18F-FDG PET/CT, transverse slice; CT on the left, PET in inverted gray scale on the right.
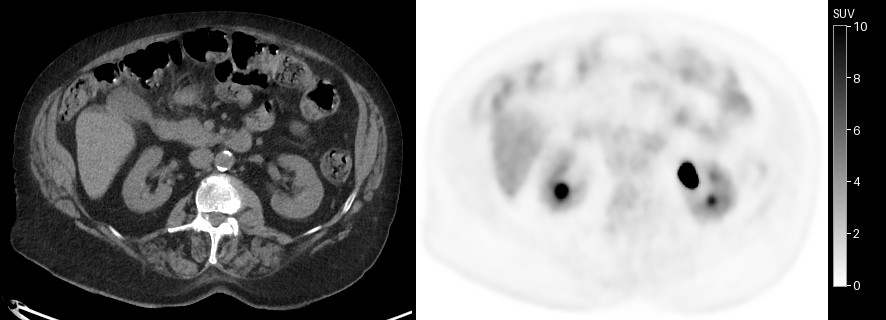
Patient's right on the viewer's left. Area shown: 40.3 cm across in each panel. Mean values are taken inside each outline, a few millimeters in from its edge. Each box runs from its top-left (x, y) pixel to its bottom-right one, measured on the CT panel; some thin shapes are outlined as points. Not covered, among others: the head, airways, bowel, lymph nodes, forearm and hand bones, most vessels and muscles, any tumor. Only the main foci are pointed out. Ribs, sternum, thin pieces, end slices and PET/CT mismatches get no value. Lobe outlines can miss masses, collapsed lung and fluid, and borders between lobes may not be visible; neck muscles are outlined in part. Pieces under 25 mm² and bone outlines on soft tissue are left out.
The slice passes through the abdomen.
The gallbladder is at (106, 88) to (151, 121), SUVmean about 0.9. The left kidney is at (270, 156) to (323, 218), SUVmean about 3.6. Right kidney (123, 148) to (171, 212): SUVmean about 4.7. Liver (75, 110) to (136, 198): SUVmean about 2.9. Pancreas, (180, 117) to (219, 146), SUVmean about 1.8. The stomach is at (175, 88) to (200, 104). Aorta, (215, 151) to (234, 169), SUVmean about 2.2. Inferior vena cava, (189, 148) to (213, 167), SUVmean about 2.0. Left deep back muscles (220, 236) to (279, 276): SUVmean about 0.8. Right deep back muscles (145, 236) to (207, 276): SUVmean about 0.6. Left psoas, (244, 194) to (262, 225), SUVmean about 0.8. Right psoas (170, 197) to (187, 224): SUVmean about 0.5. The vertebrae (parts of two levels) are at (196, 177) to (239, 213) and outline (199, 217) (213, 228) (227, 223) (229, 226) (230, 232) (222, 233) (216, 242) (214, 262) (209, 260) (212, 240) (206, 230) (199, 230) (195, 226) (169, 231) (171, 228) (189, 225) and (228, 219) to (238, 234), SUVmean about 2.0. Right rib at (111, 228) to (120, 237). The left ribs are at (343, 193) to (354, 212) and (306, 227) to (319, 233).
Increased uptake in or close to the left kidney lies at (261, 161) to (283, 189), (288, 193) to (310, 210) and (294, 172) to (302, 181); highest among them: peak over SUV 10, where the scale ends. Increased uptake in or close to the right kidney lies at (133, 179) to (155, 204); peak over SUV 10, where the scale ends.